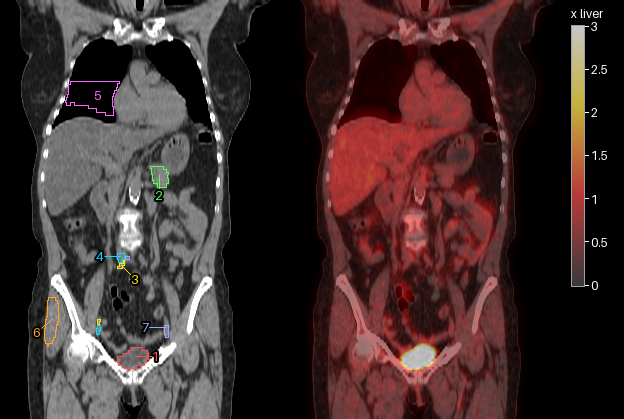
PET/CT with FDG, coronal slice; left: CT; right: fused PET/CT.
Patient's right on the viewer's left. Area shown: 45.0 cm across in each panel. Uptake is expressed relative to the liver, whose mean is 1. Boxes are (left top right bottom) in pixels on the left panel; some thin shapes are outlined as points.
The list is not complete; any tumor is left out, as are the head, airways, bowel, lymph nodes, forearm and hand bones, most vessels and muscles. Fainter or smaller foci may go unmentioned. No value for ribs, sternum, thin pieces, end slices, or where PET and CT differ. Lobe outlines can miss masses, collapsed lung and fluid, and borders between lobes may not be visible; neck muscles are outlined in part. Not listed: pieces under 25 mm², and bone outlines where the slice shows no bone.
The plane lies in the middle of the trunk.
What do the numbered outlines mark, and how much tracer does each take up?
1: urinary bladder, peak over 3 x liver, where the scale ends
2: pancreas, mean uptake 0.7 times the liver's
3: right iliac or femoral artery
4: right iliac or femoral vein
5: right middle lobe, mean uptake 0.2 times the liver's
6: right gluteus medius, mean uptake 0.5 times the liver's
7: left iliac or femoral vein
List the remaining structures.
Liver: (45 116 163 215); here 1.0 times the whole liver's mean
Right lower lobe: outline 64,103 66,106 70,106 71,103 73,103 74,106 87,106 87,108 83,108 82,112 70,112 69,115 60,118 59,121 55,121 and (101 113 110 118)
Left upper lobe: (145 41 210 124); mean uptake 0.2 times the liver's
Right upper lobe: (71 41 131 80); mean uptake 0.2 times the liver's
Stomach: (161 134 189 174); mean uptake 0.4 times the liver's
Left thyroid lobe: (141 9 147 15)
Myocardium: outline 156,84 168,84 169,88 177,91 185,100 185,121 179,127 168,127 167,130 166,127 156,127 155,124 148,124 146,121 144,103 148,106 152,118 156,122 163,122 164,125 173,125 181,115 181,103 178,97 174,93 154,93 153,88 156,87; mean uptake 0.7 times the liver's
Right atrium: (113 78 142 124); mean uptake 0.8 times the liver's
Left ventricle: (145 91 180 124); mean uptake 0.8 times the liver's
Aorta: (130 63 149 93) and (128 175 141 205); mean uptake 0.8 times the liver's
Left iliac artery: (139 253 144 265)
Left external iliac artery: (164 319 168 324)
Inferior vena cava: (108 178 119 212) and (117 247 121 249)
Portal and splenic vein: (92 153 121 174)
Main pulmonary artery: (147 72 158 83)
Left gluteus medius: (202 294 217 334); mean uptake 0.5 times the liver's
Left gluteus minimus: (196 300 206 337); mean uptake 0.4 times the liver's
Right gluteus minimus: (58 294 68 337); mean uptake 0.6 times the liver's
Left iliopsoas: (166 288 197 371); mean uptake 0.5 times the liver's
Right iliopsoas: (70 272 102 334) and (67 366 80 384); mean uptake 0.6 times the liver's
Left pubic bone: outline 170,344 176,344 176,346 165,356 162,362 153,365 146,372 141,384 134,384 133,375 135,369 141,369 142,366 146,366 161,347 169,347; mean uptake 0.6 times the liver's
Left ilium: outline 202,278 210,278 211,284 199,297 192,327 188,334 187,328 191,306; mean uptake 0.6 times the liver's
Right ilium, acetabulum and pubic bone: outline 54,275 60,275 75,310 78,324 84,334 94,338 114,363 130,372 130,384 124,384 120,375 114,371 108,362 93,362 86,347 81,346 80,343 75,343 71,337 73,325 64,297 51,284 51,278; mean uptake 0.6 times the liver's
Left clavicle: (144 19 163 37); mean uptake 0.5 times the liver's
Right clavicle: (114 19 130 37); mean uptake 0.6 times the liver's
Right femur: (67 341 88 362); mean uptake 0.4 times the liver's
Sternum: (125 34 141 40)
Vertebrae (parts of two levels): (119 216 135 237) and (122 241 139 249)
Right ribs: (84 44 87 46) and (70 59 74 68) and (65 78 68 87) and (60 97 64 102) and (54 109 58 118) and (46 125 50 133) and (44 150 47 158) and (41 172 43 180) and (43 200 45 205)
Left ribs: (168 34 171 40) and (186 44 189 46) and (197 59 200 68) and (202 78 206 87) and (206 97 210 102) and (210 113 214 121) and (215 131 219 140) and (218 153 221 162) and (216 178 218 187) and (215 206 218 212)